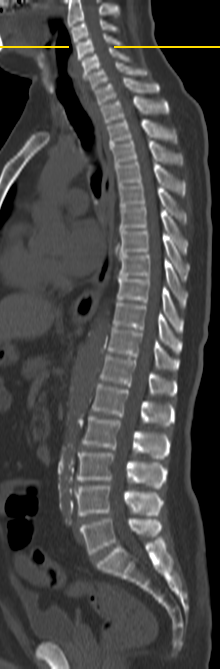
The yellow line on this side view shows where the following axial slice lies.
The line runs through the body of C4.
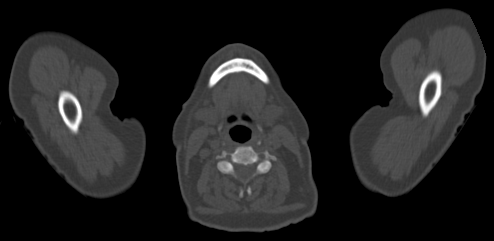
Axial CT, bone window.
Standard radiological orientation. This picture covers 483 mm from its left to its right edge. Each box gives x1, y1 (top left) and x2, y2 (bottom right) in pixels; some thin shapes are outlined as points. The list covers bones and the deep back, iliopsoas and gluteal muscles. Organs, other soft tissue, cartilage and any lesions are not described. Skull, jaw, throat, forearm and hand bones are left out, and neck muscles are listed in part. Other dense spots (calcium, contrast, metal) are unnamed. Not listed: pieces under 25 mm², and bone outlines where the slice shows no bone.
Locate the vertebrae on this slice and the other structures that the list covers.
C4 vertebra: x1=217 y1=146 x2=275 y2=173 and x1=239 y1=189 x2=243 y2=197. The left humerus is at x1=419 y1=68 x2=442 y2=116. Right humerus at x1=58 y1=89 x2=81 y2=133.